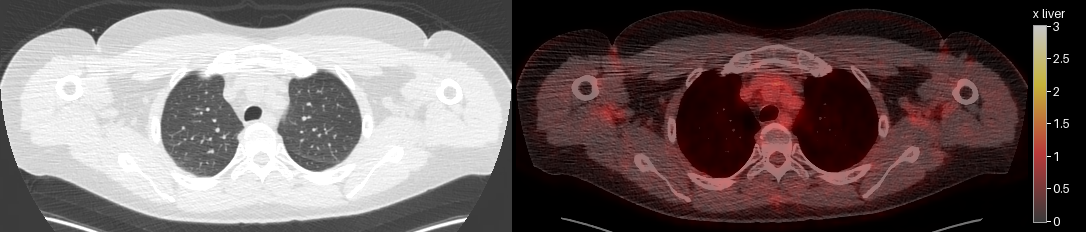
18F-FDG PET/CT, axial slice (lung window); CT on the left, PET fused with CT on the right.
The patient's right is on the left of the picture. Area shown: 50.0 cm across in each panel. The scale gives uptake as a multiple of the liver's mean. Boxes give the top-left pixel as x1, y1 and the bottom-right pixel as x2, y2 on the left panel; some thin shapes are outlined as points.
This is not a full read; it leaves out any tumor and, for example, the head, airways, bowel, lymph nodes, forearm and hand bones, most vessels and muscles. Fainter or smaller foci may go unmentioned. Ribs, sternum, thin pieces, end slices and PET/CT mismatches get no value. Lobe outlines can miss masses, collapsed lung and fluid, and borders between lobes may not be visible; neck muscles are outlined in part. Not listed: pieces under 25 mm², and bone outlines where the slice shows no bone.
The slice passes through the chest.
Lower lobe of the left lung: x1=293 y1=157 x2=332 y2=170. The upper lobe of the left lung is at x1=276 y1=74 x2=360 y2=164, about 0.3 x liver. Upper lobe of the right lung, x1=163 y1=77 x2=243 y2=175, about 0.3 x liver. The left paraspinal muscles are at x1=266 y1=174 x2=293 y2=197, about 0.5 x liver. The right paraspinal muscles are at x1=226 y1=172 x2=257 y2=199, about 0.5 x liver. Left humerus, x1=436 y1=79 x2=462 y2=104, about 0.3 x liver. Right humerus x1=55 y1=75 x2=82 y2=100: about 0.2 x liver. Left scapula: outline 394,146 399,146 403,150 400,159 396,162 387,161 378,166 364,184 354,194 348,196. Right scapula at outline 121,154 129,155 156,187 173,200 161,196 151,182 140,173 126,171 119,163. Sternum at x1=228 y1=45 x2=289 y2=69. The vertebrae (parts of two levels) are at x1=248 y1=123 x2=268 y2=130 and x1=232 y1=138 x2=291 y2=181. Right ribs at x1=208 y1=58 x2=219 y2=71 and x1=171 y1=68 x2=187 y2=85 and x1=152 y1=117 x2=159 y2=140 and outline 240,145 244,150 243,157 224,171 211,187 195,190 175,181 171,174 176,172 184,177 203,179 215,177 232,161. The left ribs are at x1=295 y1=55 x2=313 y2=76 and x1=334 y1=66 x2=353 y2=87 and x1=363 y1=114 x2=371 y2=136 and outline 279,144 295,164 309,172 325,174 346,165 354,167 339,181 318,184 296,172 278,155.